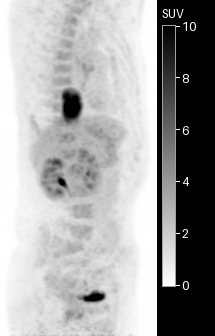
FDG PET maximum intensity projection (MIP), seen from 60° right of the front (right anterior oblique), shoulders to thighs, in inverted gray scale.
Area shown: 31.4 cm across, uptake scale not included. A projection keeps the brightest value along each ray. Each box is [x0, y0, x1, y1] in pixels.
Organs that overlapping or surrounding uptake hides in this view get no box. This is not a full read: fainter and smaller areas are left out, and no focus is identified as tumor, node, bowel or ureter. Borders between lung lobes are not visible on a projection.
Left kidney, [72, 146, 105, 198], SUV up to 6.9 here. The right kidney is at [35, 154, 75, 204], peak above the display maximum of SUV 10. Bladder [69, 289, 108, 309]: peak above the display maximum of SUV 10.
An area of increased uptake lies in the chest, left of the midline, covering [59, 86, 84, 125]; peak above the display maximum of SUV 10. Focal uptake over the spine, at [60, 133, 69, 143]: SUV up to 4.9 here. There is a focus of increased uptake over the spine (SUV up to 4.9 here), at [69, 163, 81, 174]. Focal uptake over the spine, at [64, 149, 75, 159]: SUV up to 4.5 here.
Further increased uptake at [66, 310, 74, 320] and [76, 313, 83, 318] (highest among them: SUV up to 4.6 here) lies outside the named organs, though on this projection it may overlap them.